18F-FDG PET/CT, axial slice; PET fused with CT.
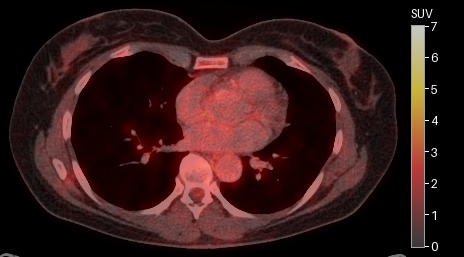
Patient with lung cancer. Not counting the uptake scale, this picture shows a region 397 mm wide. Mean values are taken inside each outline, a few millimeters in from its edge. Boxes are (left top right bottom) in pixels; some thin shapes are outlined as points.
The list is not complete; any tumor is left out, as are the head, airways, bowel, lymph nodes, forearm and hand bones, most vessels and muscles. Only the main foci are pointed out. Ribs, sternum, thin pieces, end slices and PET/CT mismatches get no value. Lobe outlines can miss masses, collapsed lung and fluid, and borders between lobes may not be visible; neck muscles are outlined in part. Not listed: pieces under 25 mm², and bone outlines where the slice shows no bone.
Chest.
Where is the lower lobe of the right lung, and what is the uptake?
At (72 94 183 208); mean SUV 0.6.
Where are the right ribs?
At (110 46 132 57) and (75 74 89 93) and (64 112 71 139) and (73 163 97 202) and outline 177,180 182,186 181,193 160,212 155,214 146,211 165,200 174,190.
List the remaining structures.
Upper lobe of the left lung: (257 57 334 151); mean SUV 0.4
Heart muscle: (246 92 286 137); mean SUV 1.4
Aorta: (204 91 237 119) and (215 155 242 182); mean SUV 2.1
Sternum: (194 57 227 68)
Lower lobe of the left lung: (221 145 329 213); mean SUV 0.6
Left paraspinal muscles: (200 209 245 234); mean SUV 1.0
Left atrium: (186 120 260 151); mean SUV 1.8
Right paraspinal muscles: (153 208 192 234); mean SUV 1.0
Right ventricle: (223 68 274 97); mean SUV 1.7
Right scapula: (53 159 66 179)
Middle lobe of the right lung: (81 52 188 128); mean SUV 0.5
Vertebrae (parts of two levels): (180 154 211 202) and (187 205 206 217)
Left ribs: (286 57 308 71) and (329 89 339 111) and (334 131 340 153) and (289 175 322 213) and (212 184 246 216)
Left ventricle: (241 106 249 117)
Right atrium: (173 80 205 122); mean SUV 1.8